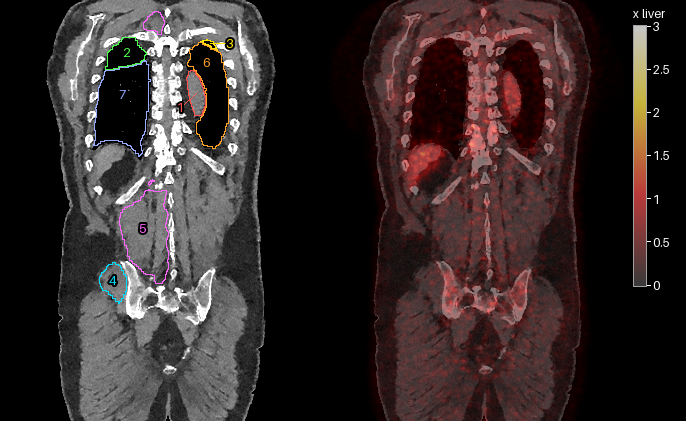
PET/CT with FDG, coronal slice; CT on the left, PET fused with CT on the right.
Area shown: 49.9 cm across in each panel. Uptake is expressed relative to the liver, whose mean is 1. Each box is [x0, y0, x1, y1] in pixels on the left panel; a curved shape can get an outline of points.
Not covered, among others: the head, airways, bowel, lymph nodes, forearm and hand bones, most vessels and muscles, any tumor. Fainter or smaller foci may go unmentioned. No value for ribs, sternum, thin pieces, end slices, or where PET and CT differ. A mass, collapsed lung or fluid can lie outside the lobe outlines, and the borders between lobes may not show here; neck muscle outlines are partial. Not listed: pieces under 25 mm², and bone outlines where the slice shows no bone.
The plane lies in the back part of the trunk.
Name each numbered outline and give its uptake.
1: aorta, about 0.9 x liver
2: upper lobe of the right lung, about 0.3 x liver
3: upper lobe of the left lung
4: right gluteus medius, about 0.2 x liver
5: right paraspinal muscles, about 0.3 x liver
6: lower lobe of the left lung, about 0.3 x liver
7: lower lobe of the right lung, about 0.2 x liver
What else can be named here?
Liver: [94, 142, 123, 175]; here 1.0 times the whole liver's mean
Left paraspinal muscles: [174, 155, 225, 286] and [169, 12, 192, 34]; about 0.3 x liver
Left gluteus maximus: [179, 282, 243, 420]; about 0.2 x liver
Right gluteus maximus: [79, 294, 157, 420]; about 0.2 x liver
Left iliac bone: [194, 267, 215, 320]; about 0.6 x liver
Right iliac bone: [120, 261, 142, 318]; about 0.6 x liver
Sacrum and coccyx: [136, 285, 199, 324] and [165, 366, 174, 373]; about 0.3 x liver
Left scapula: outline 238,20 244,44 251,54 254,76 254,91 252,93 249,93 248,90 249,82 252,78 250,75 252,74 249,71 250,65 246,54 240,48
Right scapula: outline 90,15 100,15 98,18 95,20 94,23 92,25 92,29 90,30 90,36 89,37 89,39 86,41 82,46 82,48 81,49 81,53 78,55 78,58 77,58 77,52 79,51 79,47 81,44 81,42 86,38 87,35 89,33 89,31 91,29 91,25 93,24 93,20 91,19 and [70, 60, 78, 99]
Vertebrae (parts of 16 levels): [165, 9, 168, 16] and [163, 24, 168, 33] and [147, 30, 187, 46] and [155, 46, 161, 56] and [169, 46, 176, 56] and [155, 64, 174, 79] and [155, 80, 175, 94] and [154, 95, 175, 109] and [171, 110, 176, 118] and [157, 111, 162, 119] and [171, 121, 182, 145] and [154, 125, 165, 145] and [154, 142, 176, 168] and [177, 149, 184, 155] and [155, 162, 160, 176] and [177, 165, 180, 170] and [164, 172, 173, 184] and [159, 182, 162, 188] and [155, 185, 160, 189] and [168, 194, 172, 205] and [169, 217, 172, 230] and [169, 232, 173, 251] and [171, 254, 174, 266] and [169, 269, 175, 278]; about 0.5 x liver
Right ribs: [133, 31, 146, 39] and [104, 39, 117, 46] and [147, 46, 154, 55] and [96, 57, 103, 65] and [152, 60, 156, 70] and [91, 75, 98, 83] and [152, 76, 155, 84] and [89, 91, 97, 103] and [152, 92, 154, 98] and [152, 106, 155, 118] and [87, 111, 95, 121] and [149, 125, 154, 134] and [85, 135, 91, 146] and [145, 146, 151, 155] and [85, 160, 91, 170] and outline 143,176 144,178 138,189 136,189 128,199 124,200 123,203 115,204 115,201 122,195 125,195 and [93, 186, 100, 195]
Left ribs: [188, 26, 215, 36] and [216, 42, 229, 50] and [179, 46, 188, 54] and [175, 60, 181, 70] and [224, 60, 234, 68] and [177, 75, 179, 85] and [228, 77, 235, 88] and [177, 92, 181, 101] and [229, 99, 236, 109] and [178, 105, 183, 116] and [230, 119, 239, 131] and [182, 120, 191, 133] and [229, 144, 236, 155] and outline 193,146 200,150 204,156 224,167 223,173 216,173 211,166 190,150